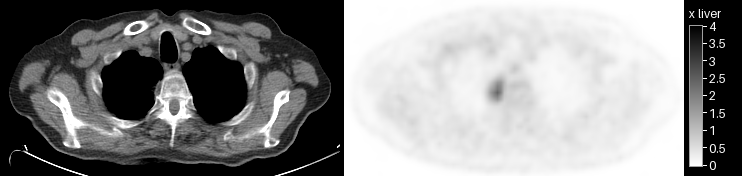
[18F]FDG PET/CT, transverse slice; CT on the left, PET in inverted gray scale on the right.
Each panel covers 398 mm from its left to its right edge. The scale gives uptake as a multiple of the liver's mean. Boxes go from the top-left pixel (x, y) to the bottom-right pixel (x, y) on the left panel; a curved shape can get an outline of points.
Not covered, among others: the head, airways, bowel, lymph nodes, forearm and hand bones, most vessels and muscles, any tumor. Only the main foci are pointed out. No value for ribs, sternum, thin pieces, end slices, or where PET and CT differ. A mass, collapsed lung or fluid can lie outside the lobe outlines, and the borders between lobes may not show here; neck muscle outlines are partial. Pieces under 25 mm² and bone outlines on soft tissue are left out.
Level of the thoracic inlet.
Left upper lobe (183, 46) to (245, 122): mean uptake 0.2 times the liver's. Right upper lobe, (103, 51) to (162, 119), mean uptake 0.2 times the liver's. The left thyroid lobe is at (166, 24) to (187, 40). Right thyroid lobe at (150, 24) to (165, 40). The left deep back muscles are at (177, 120) to (200, 140), mean uptake 0.5 times the liver's. The right deep back muscles are at (146, 120) to (169, 140), mean uptake 0.5 times the liver's. Left clavicle at (184, 19) to (211, 34). Right clavicle at (124, 21) to (147, 34). Left scapula: outline (283, 90) (288, 90) (288, 99) (280, 106) (270, 130) (277, 143) (266, 146) (265, 136) (261, 132) (249, 132) (261, 128) (269, 120) (274, 97). Right scapula outline (54, 87) (65, 95) (78, 118) (108, 133) (82, 126) (75, 132) (79, 146) (66, 145) (64, 142) (68, 133) (62, 112) (47, 94): mean uptake 0.5 times the liver's. Vertebrae (parts of two levels) (160, 76) to (188, 97) and outline (181, 100) (194, 116) (184, 118) (175, 124) (171, 144) (173, 130) (171, 124) (164, 118) (153, 119) (152, 115) (163, 106) (162, 101) (167, 101) (168, 112) (175, 116) (180, 110): mean uptake 0.7 times the liver's. Right ribs at (105, 51) to (120, 61) and (93, 77) to (102, 93) and (116, 120) to (138, 127). Left ribs: (219, 47) to (237, 58) and (244, 66) to (254, 86) and (228, 105) to (250, 124).
Focal uptake in the right lung field, in or next to the right upper lobe, at (146, 81) to (158, 100): peak uptake 2.4 times the liver's mean.